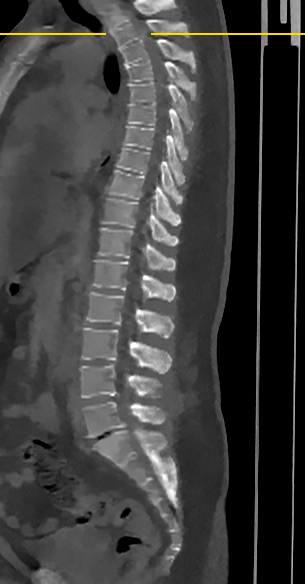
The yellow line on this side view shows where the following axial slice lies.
The line runs through the body of T3.
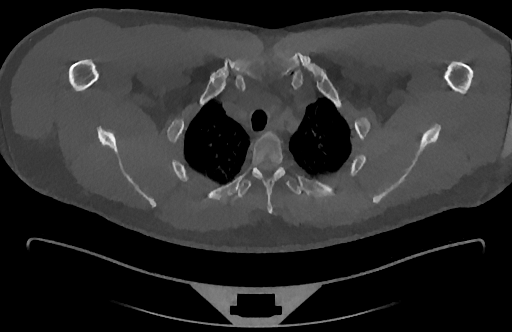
Axial CT, bone window.
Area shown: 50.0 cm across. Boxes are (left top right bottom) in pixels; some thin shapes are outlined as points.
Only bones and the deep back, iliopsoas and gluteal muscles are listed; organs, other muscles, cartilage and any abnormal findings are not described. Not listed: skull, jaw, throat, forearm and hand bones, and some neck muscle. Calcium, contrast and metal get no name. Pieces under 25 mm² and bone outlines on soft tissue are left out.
T3 vertebra at (252 134 283 164) and (265 174 283 196) and (269 200 272 213). Part of T4 at (236 180 251 198) and (285 179 300 195) and (253 168 261 176) and (275 168 284 175). Left 1st rib: outline 299,54 308,57 325,72 337,92 340,107 318,90. Left 2nd rib at (355 118 370 139). The left 3rd rib is at (351 155 365 174). The left 4th rib is at (297 177 331 194). Right 1st rib at (200 59 234 103). Right 2nd rib: (167 118 183 142). Right 3rd rib: (172 160 187 180). Right 4th rib at outline 244,174 233,193 219,199 208,196 209,192 231,183. The sternum is at (238 53 298 76). The left clavicle is at (293 70 303 87). Right clavicle: (235 73 244 89). The left humerus is at (445 60 473 93). Right humerus: (67 59 99 90). Left scapula: outline 434,123 441,126 436,141 424,149 401,184 381,201 373,201 375,196 395,185 407,172 418,153 422,136. Right scapula: outline 98,126 114,134 123,170 144,194 154,200 155,205 150,205 130,184 121,172 115,154 101,145. The left deep back muscles are at (274 185 302 211). Right deep back muscles: (235 185 265 213).